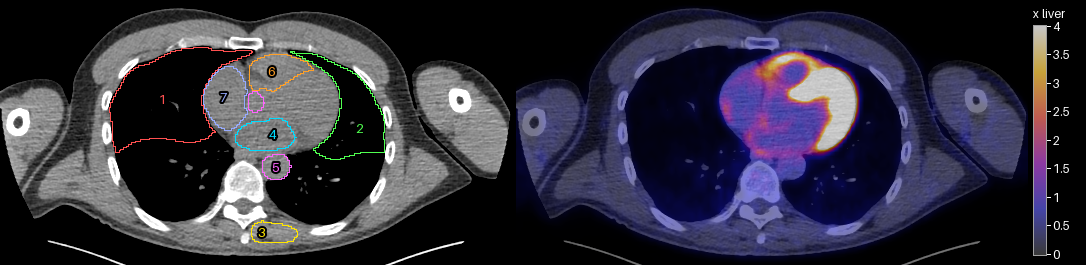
FDG PET/CT, transverse slice; left: CT; right: fused PET/CT.
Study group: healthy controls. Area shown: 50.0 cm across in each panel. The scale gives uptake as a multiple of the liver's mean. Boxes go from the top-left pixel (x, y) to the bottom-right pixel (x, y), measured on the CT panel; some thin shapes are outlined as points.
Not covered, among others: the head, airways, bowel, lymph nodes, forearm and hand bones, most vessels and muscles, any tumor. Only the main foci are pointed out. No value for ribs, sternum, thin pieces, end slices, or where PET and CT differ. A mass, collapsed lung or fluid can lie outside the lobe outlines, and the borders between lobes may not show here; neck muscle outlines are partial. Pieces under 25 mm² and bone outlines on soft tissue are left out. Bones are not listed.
Chest.
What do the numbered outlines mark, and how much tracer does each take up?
1: right middle lobe, mean uptake 0.2 times the liver's
2: left upper lobe, mean uptake 0.2 times the liver's
3: left deep back muscles, mean uptake 0.4 times the liver's
4: left atrium, mean uptake 1.1 times the liver's
5: aorta, mean uptake 0.9 times the liver's
6: right ventricle, mean uptake 2.0 times the liver's
7: right atrium, mean uptake 1.0 times the liver's
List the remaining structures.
Left lower lobe: (267, 150) to (383, 224); mean uptake 0.3 times the liver's
Right lower lobe: (116, 133) to (232, 221); mean uptake 0.3 times the liver's
Myocardium: outline (309, 71) (323, 72) (334, 81) (339, 91) (339, 113) (327, 136) (311, 145) (298, 145) (297, 138) (319, 128) (328, 114) (331, 104) (329, 89) (319, 79) (314, 79) (290, 97) (275, 96) (274, 92); above 4 times the liver's mean, the top of the scale
Left ventricle: (264, 80) to (330, 137); mean uptake 2.6 times the liver's
Right deep back muscles: (197, 220) to (239, 242); mean uptake 0.4 times the liver's